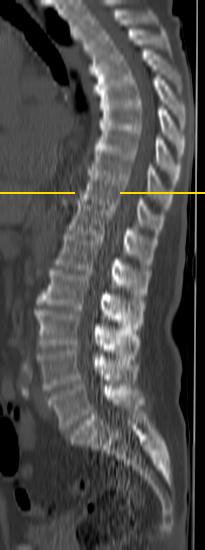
The yellow line on this side view shows where the following axial slice lies.
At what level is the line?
The line runs through the body of T11.
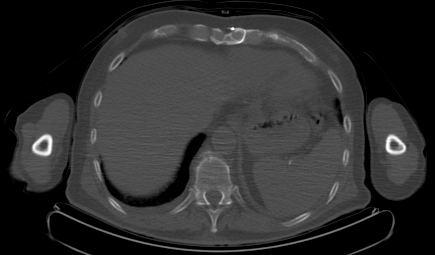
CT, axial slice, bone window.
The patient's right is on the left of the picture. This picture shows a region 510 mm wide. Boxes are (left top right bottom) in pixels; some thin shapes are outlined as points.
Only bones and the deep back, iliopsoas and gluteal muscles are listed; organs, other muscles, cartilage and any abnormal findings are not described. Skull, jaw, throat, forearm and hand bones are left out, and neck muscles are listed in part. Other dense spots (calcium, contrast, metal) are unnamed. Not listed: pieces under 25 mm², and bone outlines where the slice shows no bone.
[{"structure": "part of T10", "location": "(207 209 221 231)"}, {"structure": "T11", "location": "(194 156 231 204)"}, {"structure": "left rib 5", "location": "(307 54 316 63)"}, {"structure": "left rib 6", "location": "(328 71 342 92)"}, {"structure": "left rib 7", "location": "(344 116 350 133)"}, {"structure": "left rib 8", "location": "(343 150 348 165)"}, {"structure": "left rib 9", "location": "(327 182 338 202)"}, {"structure": "left rib 10", "location": "(283 213 310 226)"}, {"structure": "left rib 11", "location": "(233 186 241 201)"}, {"structure": "right rib 6", "location": "(109 53 123 71)"}, {"structure": "right rib 7", "location": "(95 91 100 106)"}, {"structure": "right rib 8", "location": "(91 129 95 143)"}, {"structure": "right rib 9", "location": "(94 160 100 180)"}, {"structure": "right rib 10", "location": "(108 197 124 213)"}, {"structure": "right rib 11", "location": "(171 189 194 213)"}, {"structure": "sternum", "location": "(214 31 239 43)"}, {"structure": "left humerus", "location": "(385 133 405 155)"}, {"structure": "right humerus", "location": "(32 133 52 157)"}, {"structure": "left paraspinal muscles", "location": "(219 212 269 231)"}, {"structure": "right paraspinal muscles", "location": "(162 211 208 230)"}]